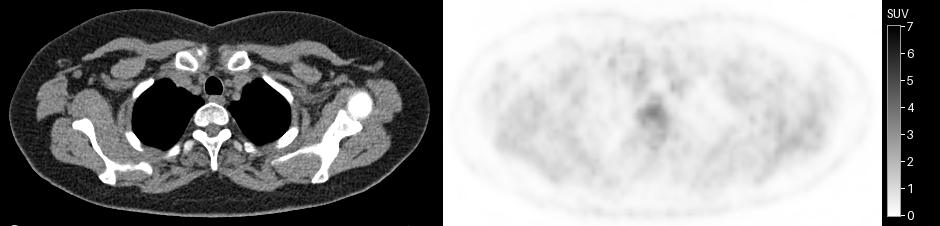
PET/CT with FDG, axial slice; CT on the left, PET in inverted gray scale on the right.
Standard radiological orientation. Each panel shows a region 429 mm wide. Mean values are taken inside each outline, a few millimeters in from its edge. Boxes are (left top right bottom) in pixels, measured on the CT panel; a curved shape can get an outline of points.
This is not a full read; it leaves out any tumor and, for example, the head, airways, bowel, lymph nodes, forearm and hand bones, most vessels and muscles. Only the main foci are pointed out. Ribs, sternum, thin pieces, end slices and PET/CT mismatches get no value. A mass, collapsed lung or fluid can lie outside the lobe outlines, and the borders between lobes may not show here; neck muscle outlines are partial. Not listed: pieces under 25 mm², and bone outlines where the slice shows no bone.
The slice passes through the chest.
Upper lobe of the left lung (229 81 288 143): mean SUV 0.4. Upper lobe of the right lung, (132 79 202 149), mean SUV 0.5. Left paraspinal muscles, (220 146 247 169), mean SUV 0.8. The right paraspinal muscles are at (178 146 208 169), mean SUV 0.7. The left clavicle is at (227 51 250 70), mean SUV 0.6. Right clavicle, (174 50 198 70), mean SUV 0.8. Left humerus, (345 92 371 119), mean SUV 0.8. The left scapula is at outline 344,109 360,121 361,128 339,140 326,179 313,182 321,163 317,155 312,153 308,157 302,153 287,159 302,147 318,143, mean SUV 1.2. Right scapula, outline 84,117 91,122 96,141 109,159 120,164 142,161 148,168 144,171 117,171 113,183 103,181 100,175 105,170 104,161 88,136 73,127 76,120, mean SUV 1.2. Sternum: (194 49 204 58). Vertebrae (parts of two levels), (195 103 228 125) and (194 130 204 134) and outline 220,132 230,132 230,137 220,143 216,153 216,169 214,169 211,165 211,153 194,135 204,133 208,138 214,138 and (185 141 193 151) and (234 143 240 149), mean SUV 2.5. The right ribs are at (134 79 153 98) and (126 133 140 149) and (168 145 179 155). The left ribs are at (265 76 291 103) and (277 129 297 146) and (245 142 254 151).